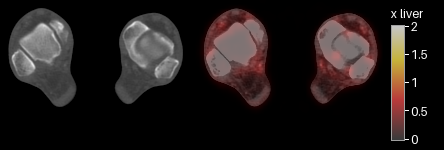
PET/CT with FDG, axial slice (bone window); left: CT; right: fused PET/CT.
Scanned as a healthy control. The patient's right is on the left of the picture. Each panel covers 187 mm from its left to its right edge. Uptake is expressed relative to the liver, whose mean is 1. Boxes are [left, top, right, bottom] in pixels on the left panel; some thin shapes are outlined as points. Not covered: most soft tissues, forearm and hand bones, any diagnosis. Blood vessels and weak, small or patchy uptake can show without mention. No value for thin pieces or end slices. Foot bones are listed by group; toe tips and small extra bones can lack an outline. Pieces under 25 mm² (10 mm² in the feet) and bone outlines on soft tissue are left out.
The slice passes through the ankles or feet.
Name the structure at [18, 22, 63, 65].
Right tarsal bones, mean uptake 0.1 times the liver's.
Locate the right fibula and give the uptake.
At [12, 49, 36, 75]; mean uptake 0.1 times the liver's.
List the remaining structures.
Left fibula: [154, 55, 178, 78]; mean uptake 0.1 times the liver's
Left tarsal bones: [137, 29, 166, 61]
Right tibia: [49, 20, 67, 44]
Left tibia: [123, 20, 158, 69] and [155, 31, 173, 56]; mean uptake 0.1 times the liver's